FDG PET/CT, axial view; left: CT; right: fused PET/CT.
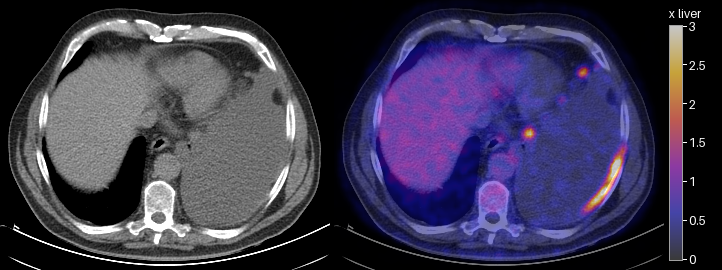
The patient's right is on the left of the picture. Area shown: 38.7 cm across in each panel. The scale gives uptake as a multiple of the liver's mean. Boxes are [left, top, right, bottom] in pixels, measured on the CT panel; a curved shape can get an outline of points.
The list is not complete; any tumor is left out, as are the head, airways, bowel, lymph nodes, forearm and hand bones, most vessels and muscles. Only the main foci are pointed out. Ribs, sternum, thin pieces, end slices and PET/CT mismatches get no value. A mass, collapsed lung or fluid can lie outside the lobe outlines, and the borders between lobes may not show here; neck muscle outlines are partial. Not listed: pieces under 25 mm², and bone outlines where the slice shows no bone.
Lower chest and upper abdomen.
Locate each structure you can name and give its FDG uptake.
| Structure | Location | Uptake |
|---|---|---|
| liver | [47, 58, 153, 187] | mean uptake on this slice 1.0 times the whole liver's mean |
| lower lobe of the right lung | [48, 137, 144, 225] | about 0.5 x liver |
| middle lobe of the right lung | outline 86,42 89,45 82,61 60,79 63,69 | - |
| heart muscle | [181, 64, 232, 121] | about 0.5 x liver |
| right ventricle | [157, 51, 214, 93] | about 0.5 x liver |
| aorta | [154, 153, 180, 178] | about 0.7 x liver |
| IVC | [136, 109, 156, 127] | about 0.6 x liver |
| left paraspinal muscles | [162, 232, 202, 246] | about 0.4 x liver |
| right paraspinal muscles | [118, 230, 152, 244] | - |
| sternum | [154, 29, 171, 41] | - |
| vertebrae (parts of two levels) | [129, 182, 186, 236] and [155, 234, 160, 242] | about 0.9 x liver |
| right ribs | [61, 46, 76, 68] and [39, 96, 47, 127] and [38, 153, 49, 184] and [126, 222, 131, 227] and [78, 224, 122, 233] | - |
| left ribs | [259, 50, 275, 71] and [286, 104, 294, 140] and outline 286,168 286,175 279,190 266,206 271,191 and outline 185,224 214,231 234,231 241,227 244,227 244,229 229,237 217,237 193,229 188,230 | - |
Increased uptake in the lower chest or upper abdomen, left of the midline, next to a left rib covers [254, 156, 287, 206] (peak above the display maximum of 3 x liver). Focal uptake in the lower chest or upper abdomen, left of the midline, at [191, 129, 198, 136]: up to 2.9 x liver.